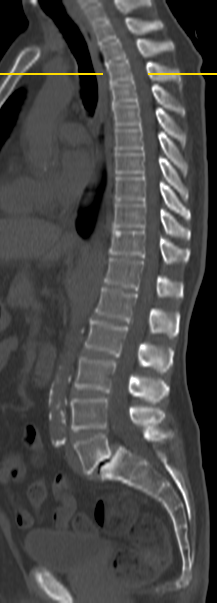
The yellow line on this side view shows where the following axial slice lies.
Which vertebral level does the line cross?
Level: T4.
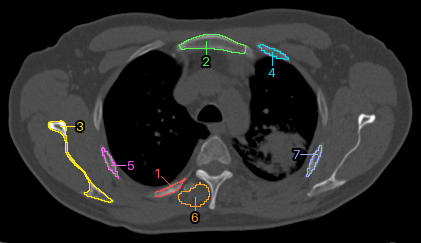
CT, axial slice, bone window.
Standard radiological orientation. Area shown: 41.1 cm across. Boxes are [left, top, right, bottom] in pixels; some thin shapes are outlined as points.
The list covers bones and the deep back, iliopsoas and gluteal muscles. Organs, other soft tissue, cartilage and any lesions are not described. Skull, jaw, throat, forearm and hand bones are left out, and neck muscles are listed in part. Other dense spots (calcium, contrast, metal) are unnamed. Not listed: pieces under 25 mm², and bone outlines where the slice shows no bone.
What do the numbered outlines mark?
1: right rib 5
2: sternum
3: right scapula
4: left rib 2
5: right rib 4
6: right paraspinal muscles
7: left rib 4
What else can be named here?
T4: [196, 136, 229, 164] and outline 225,170 232,175 218,185 212,209 210,207 212,188 204,179 196,176 196,171 218,176
Part of T5: [184, 182, 194, 190]
Left rib 1: [245, 47, 253, 56]
Left rib 3: [318, 90, 326, 126]
Right rib 2: [127, 42, 160, 61]
Right rib 3: [95, 99, 101, 130]
Left scapula: outline 362,113 375,117 362,127 358,145 336,173 344,182 309,195 312,187 328,178 356,144 358,116
Left paraspinal muscles: [219, 180, 251, 206]